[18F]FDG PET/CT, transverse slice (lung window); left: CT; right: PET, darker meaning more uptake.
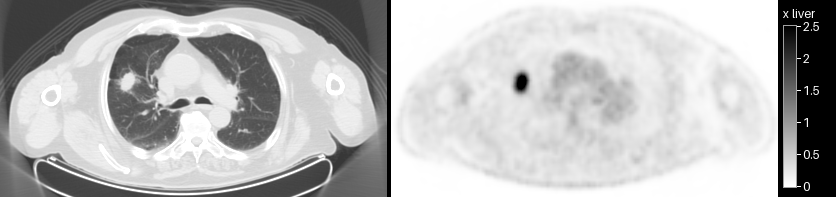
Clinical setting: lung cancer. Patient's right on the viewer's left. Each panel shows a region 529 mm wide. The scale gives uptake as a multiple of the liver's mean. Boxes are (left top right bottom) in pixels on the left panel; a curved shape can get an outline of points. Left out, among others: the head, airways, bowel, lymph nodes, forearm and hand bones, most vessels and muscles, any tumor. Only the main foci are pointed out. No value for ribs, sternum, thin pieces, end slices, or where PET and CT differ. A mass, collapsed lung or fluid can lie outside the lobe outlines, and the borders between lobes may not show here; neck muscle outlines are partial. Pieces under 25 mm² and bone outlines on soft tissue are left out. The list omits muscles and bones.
Thoracic level.
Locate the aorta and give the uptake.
At (165 54 199 86) and (208 107 229 126); mean uptake 0.7 times the liver's.
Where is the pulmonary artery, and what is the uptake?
At (203 74 234 107); mean uptake 0.7 times the liver's.
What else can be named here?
Left lower lobe: (217 112 275 149); mean uptake 0.3 times the liver's
Right lower lobe: (130 111 180 151); mean uptake 0.4 times the liver's
Right upper lobe: (108 34 178 142); mean uptake 0.3 times the liver's
Left upper lobe: (188 33 280 120); mean uptake 0.2 times the liver's
Focal uptake in the right lung field, in or next to the right upper lobe, at (123 73 137 92): peak above 2.5 times the liver's mean, the top of the scale.